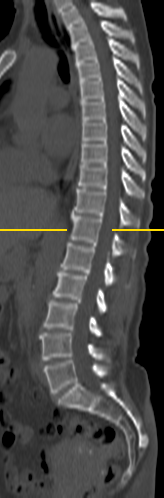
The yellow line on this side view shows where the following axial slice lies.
The slice is at T12.
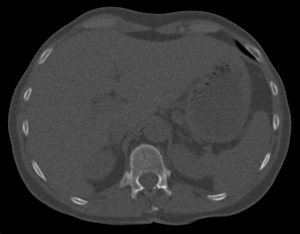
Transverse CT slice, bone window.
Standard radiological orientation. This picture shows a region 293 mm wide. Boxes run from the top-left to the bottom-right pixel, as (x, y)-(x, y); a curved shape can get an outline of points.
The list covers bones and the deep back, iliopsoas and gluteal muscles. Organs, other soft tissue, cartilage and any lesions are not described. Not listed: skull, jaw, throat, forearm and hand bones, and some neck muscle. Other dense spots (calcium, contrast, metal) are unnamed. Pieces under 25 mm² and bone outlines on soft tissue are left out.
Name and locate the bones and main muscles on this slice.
Anatomy:
- T12 vertebra: (130, 144)-(170, 197)
- Left 7th rib: (245, 45)-(261, 60)
- Left 8th rib: (270, 81)-(276, 94)
- Left 9th rib: (273, 115)-(278, 129)
- Left 10th rib: (260, 153)-(270, 169)
- Left 11th rib: (208, 193)-(225, 200)
- Right 7th rib: (39, 48)-(52, 63)
- Right 8th rib: (23, 87)-(32, 100)
- Right 9th rib: (23, 119)-(27, 134)
- Right 10th rib: (33, 161)-(45, 180)
- Right 11th rib: (71, 198)-(85, 204)
- Right 12th rib: (120, 174)-(128, 185)
- Left deep back muscles: (159, 187)-(209, 212)
- Right deep back muscles: (93, 192)-(147, 214)